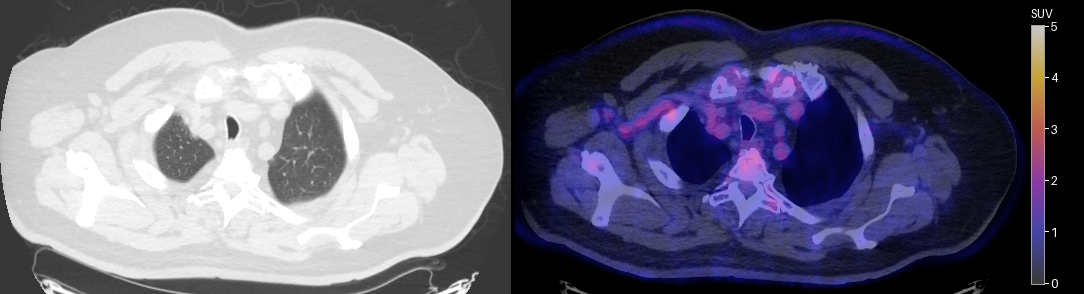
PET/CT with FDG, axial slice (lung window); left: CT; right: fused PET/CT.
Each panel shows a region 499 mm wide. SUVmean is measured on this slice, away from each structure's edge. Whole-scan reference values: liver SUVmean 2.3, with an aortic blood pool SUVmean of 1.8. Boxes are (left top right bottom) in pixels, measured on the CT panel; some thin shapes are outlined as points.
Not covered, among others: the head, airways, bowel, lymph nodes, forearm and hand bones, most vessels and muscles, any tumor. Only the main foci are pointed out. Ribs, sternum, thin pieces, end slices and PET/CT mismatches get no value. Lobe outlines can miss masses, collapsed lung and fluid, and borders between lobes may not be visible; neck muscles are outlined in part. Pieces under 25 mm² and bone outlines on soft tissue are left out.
Thoracic level.
On this slice:
- Left upper lobe: (268 89 347 205); SUVmean 0.5, well below the liver
- Right upper lobe: (152 112 214 182); SUVmean 0.6, well below the liver
- Left deep back muscles: (231 209 266 241); SUVmean 0.7
- Right deep back muscles: (187 202 222 231); SUVmean 0.7
- Left clavicle: (256 75 280 97); SUVmean 1.6
- Right clavicle: (194 76 221 98); SUVmean 1.3
- Left scapula: outline 380,184 397,187 398,192 380,198 370,214 351,226 348,235 360,243 358,246 344,247 334,234 327,232 314,233 305,242 299,240 298,236 310,228 340,229 367,214; SUVmean 0.8
- Right scapula: outline 70,149 87,153 110,184 136,199 106,195 98,202 92,222 79,224 76,219 82,205 85,181 66,164; SUVmean 1.0
- Sternum: (244 67 269 82) and (221 70 235 76)
- Vertebrae (parts of two levels): (216 150 253 182) and outline 217,183 231,201 245,186 249,195 262,203 264,212 261,214 243,206 225,222 224,209 217,199 197,205 195,197 212,191; SUVmean 1.7
- Right ribs: (145 107 172 132) and (136 163 165 188) and (207 178 214 185) and (187 194 194 201)
- Left ribs: (288 65 311 101) and (343 116 357 159) and outline 256,177 257,186 262,192 307,221 293,223 268,210 266,204 251,191 250,182